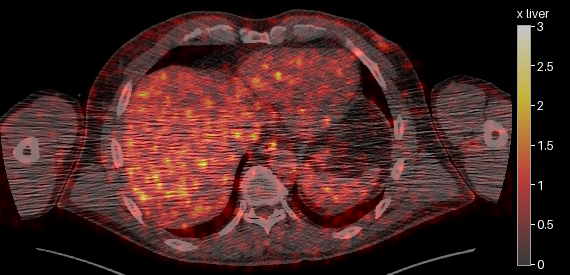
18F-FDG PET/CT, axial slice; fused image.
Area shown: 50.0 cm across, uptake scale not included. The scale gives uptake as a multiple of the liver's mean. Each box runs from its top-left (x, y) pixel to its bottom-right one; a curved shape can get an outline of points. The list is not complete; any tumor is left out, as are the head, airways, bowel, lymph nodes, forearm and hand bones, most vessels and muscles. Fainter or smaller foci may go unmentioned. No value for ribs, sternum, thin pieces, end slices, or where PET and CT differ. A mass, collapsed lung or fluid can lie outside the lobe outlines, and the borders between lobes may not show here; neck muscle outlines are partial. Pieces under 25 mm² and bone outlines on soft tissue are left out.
Lower chest and upper abdomen.
| Structure | Location | Uptake |
|---|---|---|
| liver | (123, 68) to (241, 226) | here 1.0 times the whole liver's mean |
| left lower lobe | outline (296, 183) (301, 199) (319, 214) (332, 214) (354, 206) (381, 190) (381, 197) (374, 208) (355, 222) (324, 226) (310, 219) (296, 205) (293, 199) and (382, 111) to (392, 127) | - |
| right lower lobe | outline (244, 154) (249, 157) (241, 167) (235, 205) (228, 220) (201, 237) (178, 236) (170, 231) (205, 223) (224, 208) (236, 167) | - |
| right middle lobe | (150, 45) to (221, 71) | - |
| left upper lobe | (364, 66) to (387, 110) | - |
| spleen | (302, 167) to (377, 206) | mean uptake 0.8 times the liver's |
| myocardium | (284, 52) to (357, 132) | mean uptake 0.6 times the liver's |
| left ventricle | (317, 59) to (350, 100) | mean uptake 0.7 times the liver's |
| right ventricle | (240, 49) to (325, 104) | mean uptake 0.8 times the liver's |
| aorta | (272, 151) to (298, 174) | mean uptake 0.6 times the liver's |
| inferior vena cava | (236, 128) to (258, 150) | mean uptake 1.1 times the liver's |
| left deep back muscles | (272, 222) to (323, 249) | mean uptake 0.3 times the liver's |
| right deep back muscles | (215, 226) to (263, 252) | mean uptake 0.3 times the liver's |
| left humerus | (483, 120) to (507, 147) | mean uptake 0.4 times the liver's |
| right humerus | (13, 137) to (39, 163) | mean uptake 0.3 times the liver's |
| sternum | (242, 30) to (272, 43) | - |
| vertebrae (parts of two levels) | outline (251, 167) (265, 167) (271, 172) (268, 174) (273, 175) (282, 184) (287, 192) (282, 195) (280, 200) (257, 205) (263, 199) (273, 199) (277, 192) (272, 186) (270, 177) (264, 177) (262, 172) (258, 172) (259, 169) (251, 171) and (246, 209) to (256, 217) and (269, 209) to (282, 217) and (244, 215) to (283, 232) | - |
| right ribs | (117, 82) to (131, 114) and (111, 139) to (122, 166) and (124, 198) to (142, 223) and (219, 200) to (246, 235) and (164, 239) to (196, 251) | - |
| left ribs | (354, 49) to (385, 86) and (394, 116) to (402, 138) and (392, 158) to (402, 178) and (375, 198) to (390, 217) and (282, 201) to (299, 221) and (335, 227) to (360, 238) | - |